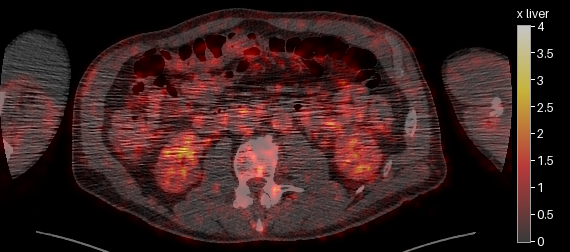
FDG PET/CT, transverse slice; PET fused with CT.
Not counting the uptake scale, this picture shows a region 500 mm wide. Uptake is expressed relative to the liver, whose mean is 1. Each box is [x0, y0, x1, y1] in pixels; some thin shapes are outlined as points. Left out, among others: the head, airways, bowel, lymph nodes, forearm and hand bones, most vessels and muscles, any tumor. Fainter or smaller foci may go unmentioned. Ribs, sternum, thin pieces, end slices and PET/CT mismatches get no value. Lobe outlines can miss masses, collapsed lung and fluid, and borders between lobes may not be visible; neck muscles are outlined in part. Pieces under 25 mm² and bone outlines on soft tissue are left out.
Abdominal level.
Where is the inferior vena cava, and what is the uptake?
At [229, 118, 257, 132]; mean uptake 0.7 times the liver's.
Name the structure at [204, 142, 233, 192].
Right psoas, mean uptake 0.2 times the liver's.
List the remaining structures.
Aorta: [272, 114, 292, 130]; mean uptake 0.8 times the liver's
Right kidney: [153, 131, 200, 192]; mean uptake 1.3 times the liver's
Left ribs: [406, 111, 416, 135] and [385, 162, 390, 175]
Vertebrae (parts of two levels): [234, 137, 302, 207] and [261, 194, 270, 207] and [243, 196, 251, 207] and [257, 219, 262, 230]; mean uptake 0.9 times the liver's
Left deep back muscles: [268, 193, 342, 230]; mean uptake 0.2 times the liver's
Left kidney: [335, 130, 381, 180]; mean uptake 1.2 times the liver's
Right deep back muscles: [178, 200, 253, 233]; mean uptake 0.2 times the liver's
Liver: [123, 148, 140, 163]
Left psoas: [286, 137, 325, 182]; mean uptake 0.3 times the liver's
Increased uptake in or close to the right kidney lies at [178, 147, 193, 157]; peak uptake 2.5 times the liver's mean.